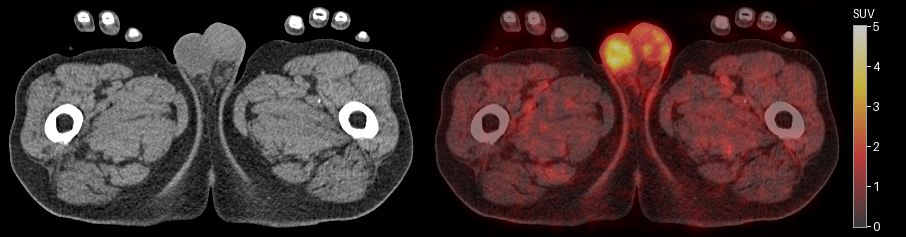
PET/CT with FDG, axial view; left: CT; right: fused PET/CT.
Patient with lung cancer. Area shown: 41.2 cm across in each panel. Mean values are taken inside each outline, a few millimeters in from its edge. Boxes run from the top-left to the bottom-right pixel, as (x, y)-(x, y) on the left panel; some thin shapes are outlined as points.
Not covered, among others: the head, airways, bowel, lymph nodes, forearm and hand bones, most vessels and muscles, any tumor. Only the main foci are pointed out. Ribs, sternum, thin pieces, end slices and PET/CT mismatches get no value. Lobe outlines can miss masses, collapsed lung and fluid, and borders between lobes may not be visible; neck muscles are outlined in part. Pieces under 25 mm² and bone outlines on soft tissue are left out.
Upper thighs.
Outlined structures:
Left gluteus maximus: (313, 155)-(366, 197); SUVmean 0.6
Right gluteus maximus: (57, 161)-(109, 200); SUVmean 0.6
Left femur: (339, 101)-(378, 139); SUVmean 0.5
Right femur: (44, 104)-(82, 143); SUVmean 0.5